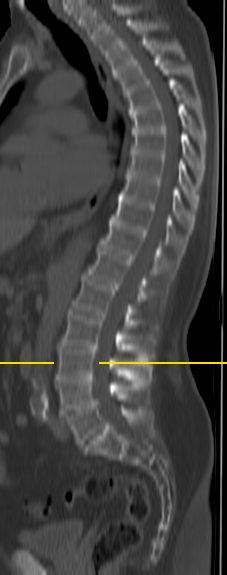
Sagittal CT along the spine; the yellow line, broken over the vertebra, marks the level of the next picture.
Level: L3.
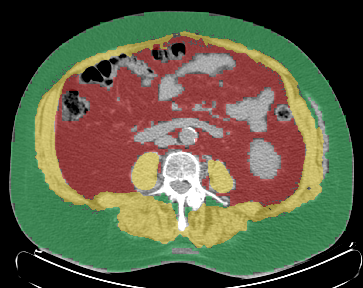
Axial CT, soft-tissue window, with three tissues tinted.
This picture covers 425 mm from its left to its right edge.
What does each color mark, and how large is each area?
Green: subcutaneous fat, 379 cm²
Yellow: skeletal muscle, 187 cm²
Red: visceral fat, 283 cm²